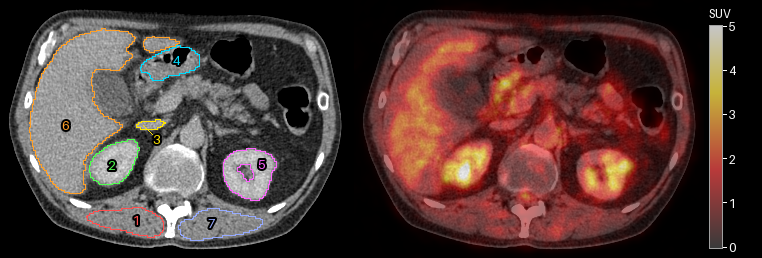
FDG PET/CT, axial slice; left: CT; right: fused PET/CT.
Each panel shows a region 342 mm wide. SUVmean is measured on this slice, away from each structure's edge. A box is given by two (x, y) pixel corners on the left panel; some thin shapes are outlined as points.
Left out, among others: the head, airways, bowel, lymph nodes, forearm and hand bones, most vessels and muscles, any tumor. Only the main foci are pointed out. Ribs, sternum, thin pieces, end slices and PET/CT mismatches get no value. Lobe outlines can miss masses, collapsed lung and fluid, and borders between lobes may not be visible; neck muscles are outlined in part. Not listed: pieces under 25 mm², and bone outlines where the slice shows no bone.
The slice passes through the abdomen.
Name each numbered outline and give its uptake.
1: right deep back muscles, SUVmean 1.0
2: right kidney, SUVmean 3.4, above the liver
3: inferior vena cava
4: stomach, SUVmean 0.9; within 1 cm of its outline or inside it: peak SUV 4.4 in this picture
5: left kidney, SUVmean 2.5, above the liver
6: liver, SUVmean 1.9
7: left deep back muscles, SUVmean 1.1
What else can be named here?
Left adrenal gland: (215, 125)-(237, 135)
Gallbladder: (92, 70)-(129, 113); SUVmean 0.5, well below the liver
Pancreas: outline (195, 74) (203, 81) (229, 87) (231, 103) (242, 105) (252, 121) (226, 117) (220, 104) (213, 101) (208, 92) (183, 95) (169, 90) (176, 79); SUVmean 1.2, below the liver
Aorta: (180, 124)-(203, 147); SUVmean 1.6, below the liver
Portal and splenic vein: (155, 91)-(182, 112) and (204, 101)-(219, 113); SUVmean 1.7, similar to the liver
Vertebrae (parts of two levels): (167, 144)-(195, 157) and (186, 201)-(191, 214) and (158, 205)-(186, 237)
Right ribs: (37, 48)-(50, 65) and (26, 91)-(31, 106) and (30, 154)-(38, 170) and (70, 199)-(89, 206)
Left ribs: (318, 93)-(328, 109) and (317, 153)-(323, 167) and (269, 202)-(285, 212)
On PET there is increased uptake at (103, 162)-(115, 180), in or next to the right kidney (peak above SUV 5, the top of the scale).